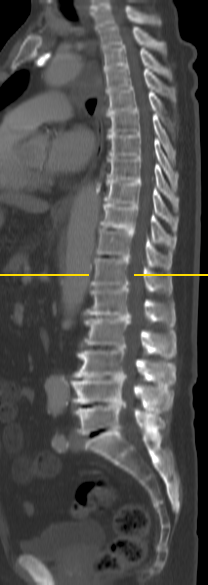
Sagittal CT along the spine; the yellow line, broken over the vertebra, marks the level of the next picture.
Level: T12.
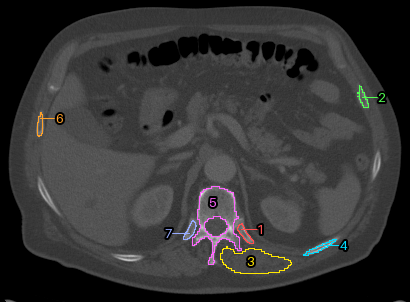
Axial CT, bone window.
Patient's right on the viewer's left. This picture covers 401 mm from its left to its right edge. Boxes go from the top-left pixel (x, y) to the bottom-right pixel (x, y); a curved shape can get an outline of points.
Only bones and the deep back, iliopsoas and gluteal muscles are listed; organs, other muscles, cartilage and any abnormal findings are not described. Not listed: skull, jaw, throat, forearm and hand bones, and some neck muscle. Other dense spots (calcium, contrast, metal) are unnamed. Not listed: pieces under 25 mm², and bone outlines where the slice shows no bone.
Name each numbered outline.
1: left 12th rib
2: left 9th rib
3: left deep back muscles
4: left 11th rib
5: T12 vertebra
6: right 9th rib
7: right 12th rib
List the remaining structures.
Left 10th rib: (371, 152) to (379, 181)
Right 8th rib: (48, 83) to (59, 90)
Right 10th rib: (38, 177) to (61, 215)
Right 11th rib: (112, 254) to (142, 261)
Right deep back muscles: (148, 246) to (207, 273)